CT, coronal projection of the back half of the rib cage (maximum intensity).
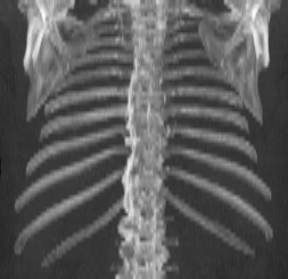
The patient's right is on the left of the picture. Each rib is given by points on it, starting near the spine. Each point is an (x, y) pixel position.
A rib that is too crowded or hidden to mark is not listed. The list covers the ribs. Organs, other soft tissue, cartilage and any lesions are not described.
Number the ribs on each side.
Right 1st rib: (116, 7) (97, 13)
Left 1st rib: (175, 5) (195, 5)
Right 2nd rib: (118, 16) (98, 22)
Left 2nd rib: (176, 14)
Right 3rd rib: (120, 28) (99, 31)
Left 3rd rib: (178, 24) (198, 24)
Right 4th rib: (119, 41) (98, 42)
Left 4th rib: (178, 39) (198, 37)
Right 5th rib: (118, 55) (98, 56)
Left 5th rib: (177, 57) (198, 53)
Right 6th rib: (116, 71) (95, 74) (74, 78)
Left 6th rib: (175, 74) (196, 72) (217, 75)
Right 7th rib: (115, 91) (94, 93) (74, 97)
Left 7th rib: (174, 91) (194, 91) (215, 93)
Right 8th rib: (116, 110) (95, 115) (75, 121)
Left 8th rib: (174, 110) (195, 110) (216, 114)
Right 9th rib: (116, 129) (96, 138) (75, 143)
Left 9th rib: (175, 128) (196, 134) (217, 139)
Right 10th rib: (116, 149) (95, 160) (74, 169)
Left 10th rib: (175, 149) (195, 155) (216, 162)
Right 11th rib: (115, 175) (94, 190) (74, 201)
Left 11th rib: (174, 171) (195, 180) (215, 190)
Right 12th rib: (115, 209) (94, 226) (73, 240)
Left 12th rib: (174, 200) (194, 215) (215, 227)